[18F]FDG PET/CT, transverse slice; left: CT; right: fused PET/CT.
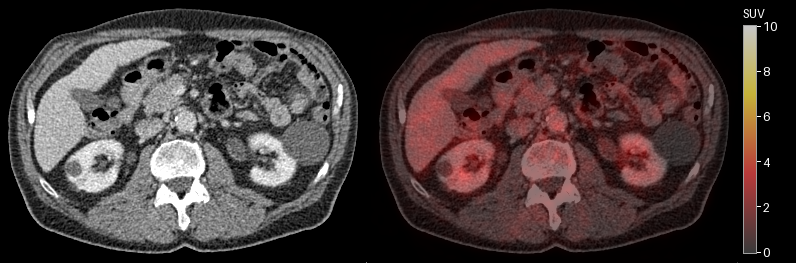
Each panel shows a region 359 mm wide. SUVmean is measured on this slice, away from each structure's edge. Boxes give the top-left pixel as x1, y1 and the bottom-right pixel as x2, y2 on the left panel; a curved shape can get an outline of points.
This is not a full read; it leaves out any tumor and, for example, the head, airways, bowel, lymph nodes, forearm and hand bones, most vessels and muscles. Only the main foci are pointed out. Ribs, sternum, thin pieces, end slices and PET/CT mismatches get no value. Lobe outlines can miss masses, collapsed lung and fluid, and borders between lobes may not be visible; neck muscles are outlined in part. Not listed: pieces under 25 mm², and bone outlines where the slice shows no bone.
The slice passes through the abdomen.
Gallbladder x1=71 y1=88 x2=99 y2=109: SUVmean 1.3. Left kidney, x1=248 y1=133 x2=295 y2=186, SUVmean 1.8. Right kidney x1=66 y1=139 x2=122 y2=192: SUVmean 2.1. Liver outline 139,39 162,40 169,44 127,64 119,64 96,90 71,89 70,96 84,116 84,133 52,169 43,170 34,152 37,107 43,94 100,47: SUVmean 1.9. Pancreas x1=143 y1=74 x2=182 y2=113: SUVmean 1.5. Stomach, x1=134 y1=56 x2=172 y2=81, SUVmean 0.6. Aorta x1=174 y1=110 x2=196 y2=132: SUVmean 2.2. The inferior vena cava is at x1=136 y1=117 x2=162 y2=136, SUVmean 1.6. Left deep back muscles, x1=193 y1=194 x2=261 y2=236, SUVmean 0.7. Right deep back muscles x1=91 y1=199 x2=175 y2=240: SUVmean 0.8. Left psoas, x1=203 y1=145 x2=232 y2=184, SUVmean 1.1. Right psoas x1=131 y1=150 x2=150 y2=189: SUVmean 0.8. The vertebrae (parts of two levels) are at x1=151 y1=140 x2=209 y2=201 and x1=154 y1=184 x2=167 y2=206 and outline 166,191 175,194 179,201 191,191 195,191 198,196 198,201 184,205 184,213 189,217 189,223 184,227 179,224 179,208 169,201 163,203, SUVmean 1.7. The right rib is at x1=40 y1=177 x2=56 y2=196. Left rib: x1=317 y1=162 x2=327 y2=178.